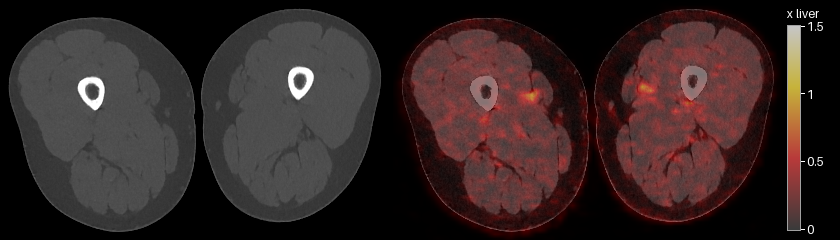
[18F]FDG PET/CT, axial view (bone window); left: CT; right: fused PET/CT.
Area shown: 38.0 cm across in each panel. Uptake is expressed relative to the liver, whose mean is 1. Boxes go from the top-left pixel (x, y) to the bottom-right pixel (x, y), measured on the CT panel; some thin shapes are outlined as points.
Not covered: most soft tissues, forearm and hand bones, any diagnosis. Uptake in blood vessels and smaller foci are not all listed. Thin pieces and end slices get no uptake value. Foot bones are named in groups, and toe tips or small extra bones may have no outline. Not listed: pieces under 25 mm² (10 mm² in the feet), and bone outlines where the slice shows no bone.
Thighs.
Structures:
Left femur: (288, 64) to (314, 98); mean uptake 0.1 times the liver's
Right femur: (77, 75) to (105, 109); mean uptake 0.1 times the liver's